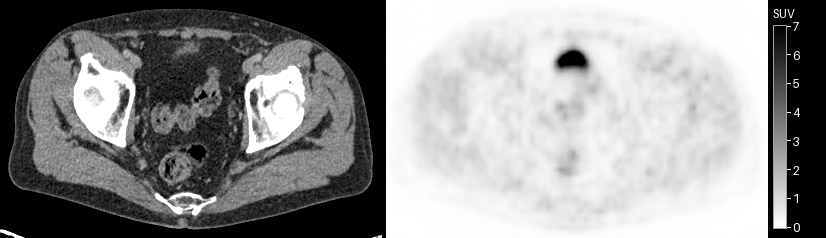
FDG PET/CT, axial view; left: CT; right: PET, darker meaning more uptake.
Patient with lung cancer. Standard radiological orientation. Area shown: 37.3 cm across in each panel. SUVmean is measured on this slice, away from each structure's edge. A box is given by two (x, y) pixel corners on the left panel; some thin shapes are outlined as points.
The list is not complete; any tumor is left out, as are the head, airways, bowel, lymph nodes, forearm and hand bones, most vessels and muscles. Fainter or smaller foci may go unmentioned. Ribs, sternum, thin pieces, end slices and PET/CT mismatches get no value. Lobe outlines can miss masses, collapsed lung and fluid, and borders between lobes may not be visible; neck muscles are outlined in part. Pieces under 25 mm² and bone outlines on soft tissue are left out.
Pelvis.
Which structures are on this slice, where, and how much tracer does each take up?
[{"structure": "urinary bladder", "location": "(177, 47)-(196, 54)"}, {"structure": "left external iliac or femoral artery", "location": "(253, 53)-(261, 61)"}, {"structure": "right external iliac or femoral artery", "location": "(122, 50)-(131, 57)"}, {"structure": "left external iliac or femoral vein", "location": "(242, 58)-(254, 72)"}, {"structure": "right external iliac or femoral vein", "location": "(130, 55)-(141, 67)"}, {"structure": "left gluteus maximus", "location": "(221, 139)-(351, 208)", "uptake": "SUVmean about 0.9"}, {"structure": "right gluteus maximus", "location": "outline (38, 130) (117, 165) (140, 182) (157, 204) (145, 206) (94, 184) (48, 174) (35, 157)", "uptake": "SUVmean about 0.8"}, {"structure": "left gluteus medius", "location": "(312, 79)-(349, 146)", "uptake": "SUVmean about 0.9"}, {"structure": "right gluteus medius", "location": "(30, 65)-(63, 137)", "uptake": "SUVmean about 1.0"}, {"structure": "left gluteus minimus", "location": "(298, 75)-(326, 137)", "uptake": "SUVmean about 1.0"}, {"structure": "right gluteus minimus", "location": "outline (61, 64) (66, 70) (70, 104) (84, 125) (84, 131) (73, 126) (56, 103) (56, 76)", "uptake": "SUVmean about 1.3"}, {"structure": "left iliopsoas", "location": "(258, 44)-(304, 72)", "uptake": "SUVmean about 1.2"}, {"structure": "right iliopsoas", "location": "(78, 36)-(129, 71)", "uptake": "SUVmean about 1.1"}, {"structure": "left ilium and acetabulum", "location": "(245, 65)-(303, 152)", "uptake": "SUVmean about 0.6"}, {"structure": "right ilium and acetabulum", "location": "(75, 53)-(134, 146)", "uptake": "SUVmean about 0.6"}, {"structure": "sacrum", "location": "(156, 193)-(214, 214)", "uptake": "SUVmean about 0.8"}, {"structure": "left femur", "location": "(273, 92)-(295, 116)"}]
On PET there is increased uptake at (170, 49)-(201, 68), in or next to the urinary bladder (peak over SUV 7, where the scale ends).